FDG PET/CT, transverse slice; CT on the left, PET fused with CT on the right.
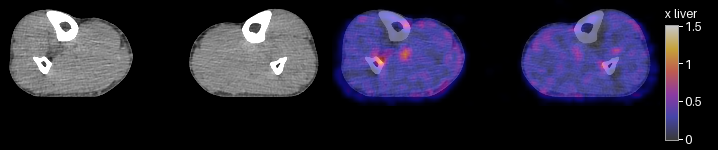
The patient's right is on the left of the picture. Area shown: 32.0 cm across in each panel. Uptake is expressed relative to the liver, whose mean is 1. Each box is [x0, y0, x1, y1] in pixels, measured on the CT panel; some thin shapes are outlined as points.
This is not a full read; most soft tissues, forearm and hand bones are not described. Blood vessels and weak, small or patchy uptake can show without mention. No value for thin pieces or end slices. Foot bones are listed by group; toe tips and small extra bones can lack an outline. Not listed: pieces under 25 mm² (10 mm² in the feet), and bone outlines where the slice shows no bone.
Lower legs.
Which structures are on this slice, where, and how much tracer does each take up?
[{"structure": "left fibula", "location": "[270, 57, 286, 74]"}, {"structure": "right fibula", "location": "[34, 56, 51, 73]"}, {"structure": "left tibia", "location": "[242, 11, 271, 43]", "uptake": "mean uptake 0.2 times the liver's"}, {"structure": "right tibia", "location": "[47, 11, 78, 41]", "uptake": "mean uptake 0.2 times the liver's"}]
Focal uptake at the edge of the right fibula, at [45, 57, 51, 64]: peak uptake 1.1 times the liver's mean. A blood vessel, other physiologic uptake, inflammation or a lesion can look like this.